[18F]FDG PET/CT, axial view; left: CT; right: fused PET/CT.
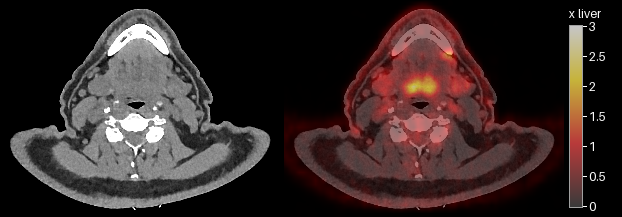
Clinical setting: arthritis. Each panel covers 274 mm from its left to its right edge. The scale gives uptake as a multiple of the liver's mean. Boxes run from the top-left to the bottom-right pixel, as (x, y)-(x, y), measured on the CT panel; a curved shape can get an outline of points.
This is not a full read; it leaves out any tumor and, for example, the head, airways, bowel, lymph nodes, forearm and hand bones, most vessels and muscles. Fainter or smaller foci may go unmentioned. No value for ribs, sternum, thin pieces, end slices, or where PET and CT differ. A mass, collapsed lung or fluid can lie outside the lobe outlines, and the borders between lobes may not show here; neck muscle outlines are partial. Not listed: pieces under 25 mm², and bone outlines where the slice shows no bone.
Level of the middle cervical spine.
Outlined structures:
Cervical vertebrae (parts of two levels): (122, 115)-(146, 132) and (156, 118)-(164, 123) and outline (109, 127) (117, 129) (132, 147) (140, 146) (156, 127) (161, 129) (161, 137) (157, 142) (144, 145) (138, 152) (137, 160) (130, 165) (132, 150) (120, 140) (109, 140) (106, 135); mean uptake 0.6 times the liver's
Focal uptake at the level of the middle of the neck, near the midline, in front of the spine, at (121, 77)-(152, 94): peak uptake 2.5 times the liver's mean.